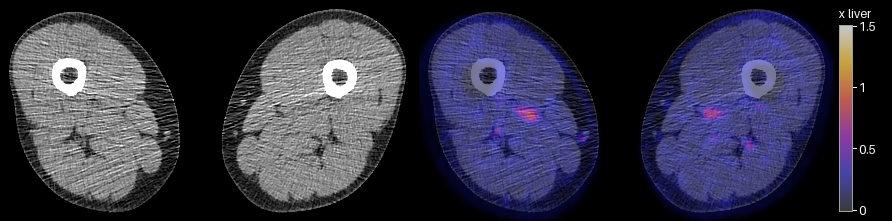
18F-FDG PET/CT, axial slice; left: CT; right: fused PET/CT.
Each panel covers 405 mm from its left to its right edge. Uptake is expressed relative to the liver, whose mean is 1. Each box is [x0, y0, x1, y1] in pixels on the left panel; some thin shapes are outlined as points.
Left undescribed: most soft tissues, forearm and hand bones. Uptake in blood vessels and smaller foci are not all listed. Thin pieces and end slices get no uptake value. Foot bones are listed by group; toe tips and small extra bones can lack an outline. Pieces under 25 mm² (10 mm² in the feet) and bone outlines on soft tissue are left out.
The slice passes through the thighs.
On this slice:
- Left femur: [322, 59, 356, 98]; about 0.1 x liver
- Right femur: [51, 58, 86, 96]; about 0.1 x liver